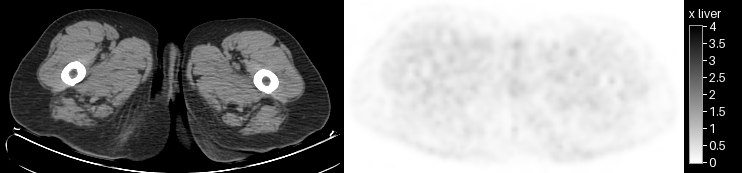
FDG PET/CT, axial slice; CT on the left, PET in inverted gray scale on the right.
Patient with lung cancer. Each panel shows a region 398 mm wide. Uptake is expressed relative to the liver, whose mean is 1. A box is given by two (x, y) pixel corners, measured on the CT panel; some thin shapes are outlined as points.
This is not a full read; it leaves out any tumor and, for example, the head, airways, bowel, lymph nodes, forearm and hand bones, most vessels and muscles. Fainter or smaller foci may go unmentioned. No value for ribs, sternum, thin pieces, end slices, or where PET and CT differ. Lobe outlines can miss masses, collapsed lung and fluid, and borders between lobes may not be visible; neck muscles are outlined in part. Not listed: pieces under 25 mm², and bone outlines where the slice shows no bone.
Upper thighs.
[{"structure": "left gluteus maximus", "location": "(244, 106)-(282, 135)", "uptake": "mean uptake 0.3 times the liver's"}, {"structure": "right gluteus maximus", "location": "(53, 100)-(91, 125)", "uptake": "mean uptake 0.3 times the liver's"}, {"structure": "left femur", "location": "(254, 69)-(278, 93)", "uptake": "mean uptake 0.3 times the liver's"}, {"structure": "right femur", "location": "(61, 61)-(85, 85)", "uptake": "mean uptake 0.4 times the liver's"}]